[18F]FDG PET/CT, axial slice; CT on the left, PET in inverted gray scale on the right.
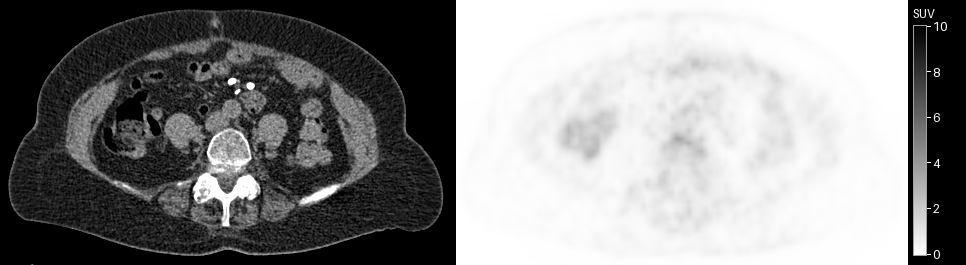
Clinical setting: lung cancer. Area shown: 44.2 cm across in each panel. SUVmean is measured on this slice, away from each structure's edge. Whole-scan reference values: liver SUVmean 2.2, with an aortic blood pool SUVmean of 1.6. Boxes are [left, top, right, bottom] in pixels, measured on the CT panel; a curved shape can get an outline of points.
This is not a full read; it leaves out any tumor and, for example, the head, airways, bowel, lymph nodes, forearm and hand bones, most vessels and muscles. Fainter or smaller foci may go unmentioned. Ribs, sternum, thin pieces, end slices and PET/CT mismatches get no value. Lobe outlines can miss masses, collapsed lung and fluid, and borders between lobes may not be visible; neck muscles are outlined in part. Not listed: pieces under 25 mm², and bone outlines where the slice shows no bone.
Level of the iliac crests.
| Structure | Location | Uptake |
|---|---|---|
| aorta | [231, 103, 238, 111] | - |
| inferior vena cava | [205, 112, 226, 130] | SUVmean 1.2, below the liver |
| left deep back muscles | [233, 197, 289, 227] | SUVmean 0.8 |
| right deep back muscles | [161, 191, 218, 225] | SUVmean 0.7 |
| left psoas | [256, 115, 284, 150] | SUVmean 0.7 |
| right psoas | [165, 114, 200, 148] | SUVmean 0.5 |
| left ilium | outline 334,183 340,183 340,187 330,195 319,199 317,202 299,204 304,197 | - |
| right ilium | [113, 180, 139, 193] | - |
| vertebrae (parts of two levels) | [207, 129, 250, 165] and outline 204,174 209,174 225,194 229,194 246,175 258,184 260,190 252,197 244,191 233,198 224,225 224,206 218,198 206,190 203,202 194,198 196,180 and [204, 191, 210, 198] | SUVmean 1.8 |